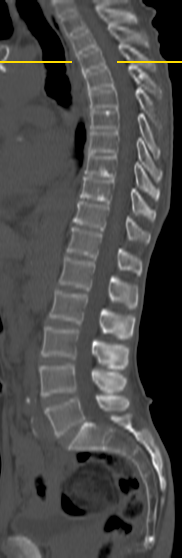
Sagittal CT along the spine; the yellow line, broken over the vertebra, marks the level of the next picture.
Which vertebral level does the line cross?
The slice is at T4.
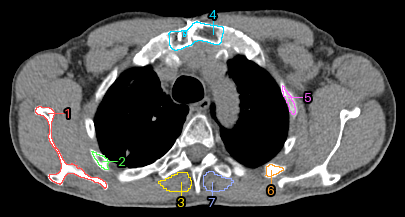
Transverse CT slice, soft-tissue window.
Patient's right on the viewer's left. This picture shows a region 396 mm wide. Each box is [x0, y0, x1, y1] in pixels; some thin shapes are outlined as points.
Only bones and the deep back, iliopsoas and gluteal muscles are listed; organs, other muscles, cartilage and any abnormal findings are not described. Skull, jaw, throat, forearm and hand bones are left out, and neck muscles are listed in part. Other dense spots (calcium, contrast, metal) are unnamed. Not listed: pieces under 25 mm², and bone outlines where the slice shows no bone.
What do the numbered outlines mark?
1: right scapula
2: right rib 4
3: right paraspinal muscles
4: sternum
5: left rib 2
6: left rib 4
7: left paraspinal muscles
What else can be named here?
T4: [182, 115, 213, 146] and [192, 160, 216, 191]
Part of T5: [160, 152, 190, 177] and [215, 164, 230, 176] and [202, 154, 214, 163]
Left rib 1: outline 237,31 257,45 263,57 263,65 253,59 248,59 245,54 248,47 245,41 235,33
Left rib 3: [285, 138, 293, 151]
Left rib 5: [229, 161, 243, 174]
Right rib 1: [134, 42, 151, 65]
Right rib 2: [98, 71, 115, 99]
Right rib 3: [86, 120, 94, 137]
Right rib 5: outline 178,139 181,144 179,152 158,170 128,180 121,179 123,172 129,169 156,163
Left clavicle: [217, 48, 227, 56]
Right clavicle: [165, 52, 178, 63]
Left scapula: outline 354,108 358,108 359,113 345,122 339,145 326,166 329,173 339,175 338,179 325,184 317,173 280,185 280,178 305,174 327,158 340,132 340,112